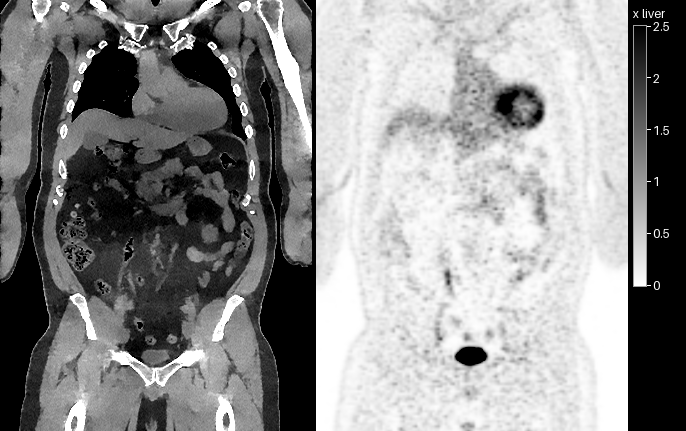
PET/CT with FDG, coronal slice; CT on the left, PET in inverted gray scale on the right.
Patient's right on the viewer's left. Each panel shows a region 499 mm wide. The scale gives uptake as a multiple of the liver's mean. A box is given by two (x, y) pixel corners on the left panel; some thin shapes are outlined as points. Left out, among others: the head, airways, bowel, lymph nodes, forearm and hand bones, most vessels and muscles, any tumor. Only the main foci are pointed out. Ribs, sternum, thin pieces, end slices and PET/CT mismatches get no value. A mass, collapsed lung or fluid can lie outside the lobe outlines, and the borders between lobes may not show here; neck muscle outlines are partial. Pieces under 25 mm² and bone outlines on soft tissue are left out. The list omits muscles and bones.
The plane lies in the front part of the trunk.
The urinary bladder is at (141, 350)-(168, 364), peak above 2.5 times the liver's mean, the top of the scale. Gallbladder, (82, 130)-(106, 148), mean uptake 0.4 times the liver's. Liver, (65, 107)-(186, 156), here 0.8 times the whole liver's mean. Right middle lobe (72, 75)-(137, 118): mean uptake 0.2 times the liver's. Left upper lobe, outline (198, 41) (204, 42) (209, 46) (212, 53) (219, 57) (224, 68) (228, 70) (230, 84) (235, 95) (235, 103) (242, 114) (240, 115) (240, 124) (245, 132) (245, 138) (233, 131) (232, 114) (224, 97) (209, 84) (185, 75) (172, 59) (172, 56) (179, 50) (191, 50), mean uptake 0.2 times the liver's. The right upper lobe is at (84, 42)-(137, 80), mean uptake 0.2 times the liver's. Pancreas, outline (175, 157) (178, 157) (183, 166) (181, 173) (161, 176) (154, 180) (153, 193) (148, 198) (136, 193) (135, 184) (136, 181) (140, 180) (141, 174) (156, 169) (162, 166) (166, 160) (174, 159), mean uptake 0.4 times the liver's. Stomach, (187, 136)-(211, 154) and (142, 147)-(159, 161), mean uptake 0.5 times the liver's. Left thyroid lobe at (155, 0)-(168, 14). Right thyroid lobe: (141, 0)-(154, 15). Myocardium, outline (193, 86) (206, 86) (217, 92) (224, 101) (227, 110) (227, 118) (224, 123) (215, 128) (194, 129) (178, 118) (175, 109) (176, 101) (183, 91), mean uptake 2.1 times the liver's. Right atrium (131, 86)-(154, 119): mean uptake 0.8 times the liver's. The left ventricle is at (188, 92)-(221, 125), mean uptake 1.6 times the liver's. The right ventricle is at (155, 82)-(191, 129), mean uptake 0.9 times the liver's. Aorta, (138, 50)-(165, 96), mean uptake 0.9 times the liver's. Left iliac artery: (181, 307)-(187, 313). Right iliac artery: (122, 304)-(131, 314) and (121, 319)-(123, 328). The left iliac vein is at (182, 321)-(189, 339). The right external iliac or femoral vein is at (120, 330)-(128, 344), mean uptake 1.0 times the liver's. Pulmonary artery, (162, 67)-(182, 84), mean uptake 0.9 times the liver's.